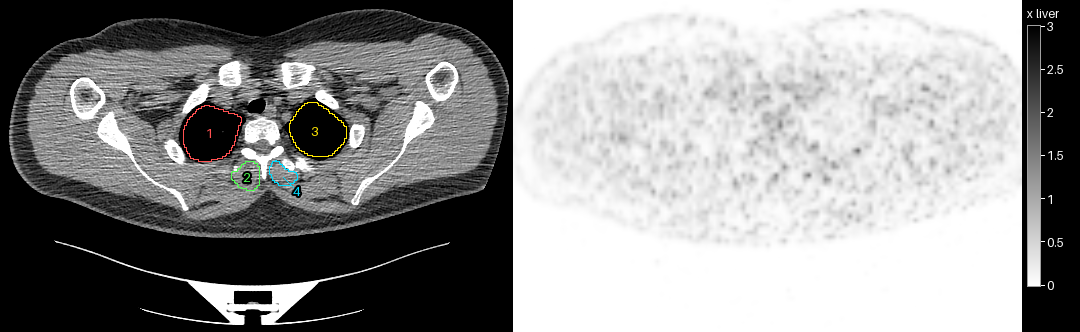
PET/CT with FDG, transverse slice; left: CT; right: PET, darker meaning more uptake.
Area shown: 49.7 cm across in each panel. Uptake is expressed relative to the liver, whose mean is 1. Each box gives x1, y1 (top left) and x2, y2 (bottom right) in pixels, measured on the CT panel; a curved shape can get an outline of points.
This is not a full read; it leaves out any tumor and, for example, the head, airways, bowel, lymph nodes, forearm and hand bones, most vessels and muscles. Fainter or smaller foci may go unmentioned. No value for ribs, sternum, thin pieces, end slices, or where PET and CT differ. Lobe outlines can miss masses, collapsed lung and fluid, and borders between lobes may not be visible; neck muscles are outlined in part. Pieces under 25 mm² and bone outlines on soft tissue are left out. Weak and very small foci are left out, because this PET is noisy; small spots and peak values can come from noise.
Lower neck and top of the chest.
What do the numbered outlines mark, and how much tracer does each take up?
1: upper lobe of the right lung, about 0.2 x liver
2: right paraspinal muscles, about 0.3 x liver
3: upper lobe of the left lung, about 0.2 x liver
4: left paraspinal muscles, about 0.2 x liver
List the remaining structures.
Left clavicle: x1=280 y1=62 x2=314 y2=87; about 0.5 x liver
Right clavicle: x1=217 y1=62 x2=243 y2=86; about 0.3 x liver
Left humerus: x1=425 y1=61 x2=458 y2=102; about 0.3 x liver
Right humerus: x1=70 y1=77 x2=105 y2=120; about 0.3 x liver
Left scapula: outline 417,102 430,109 432,123 408,143 397,160 363,190 357,203 353,203 361,183 383,170 399,154; about 0.4 x liver
Right scapula: outline 109,113 114,115 140,169 155,182 177,191 186,209 172,193 148,179 125,153 99,136 101,119; about 0.5 x liver
Vertebrae (parts of two levels): x1=245 y1=118 x2=279 y2=142 and x1=272 y1=146 x2=282 y2=151 and x1=241 y1=149 x2=282 y2=177 and x1=243 y1=149 x2=254 y2=153 and x1=283 y1=160 x2=293 y2=168; about 0.6 x liver
Right ribs: x1=183 y1=84 x2=208 y2=114 and x1=166 y1=140 x2=184 y2=162
Left ribs: x1=315 y1=92 x2=337 y2=108 and x1=349 y1=126 x2=364 y2=146 and x1=296 y1=158 x2=312 y2=170